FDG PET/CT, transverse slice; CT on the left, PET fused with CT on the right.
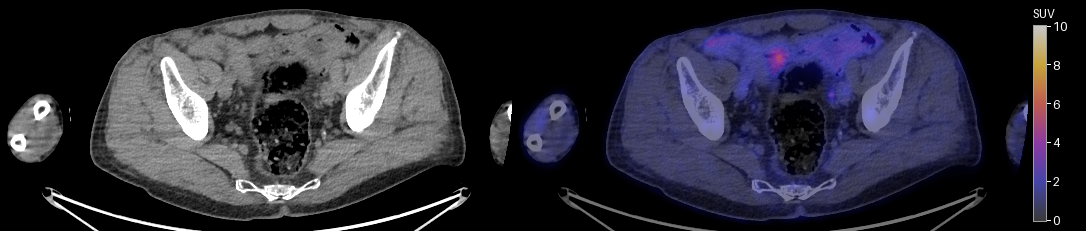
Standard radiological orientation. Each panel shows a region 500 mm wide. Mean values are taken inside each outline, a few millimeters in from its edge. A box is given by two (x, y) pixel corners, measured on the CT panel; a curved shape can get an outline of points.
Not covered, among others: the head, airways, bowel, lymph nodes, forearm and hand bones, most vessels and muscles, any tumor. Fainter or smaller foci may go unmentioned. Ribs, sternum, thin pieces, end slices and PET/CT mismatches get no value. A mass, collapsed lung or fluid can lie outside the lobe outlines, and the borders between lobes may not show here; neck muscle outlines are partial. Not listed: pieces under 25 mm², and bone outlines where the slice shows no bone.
Pelvic level.
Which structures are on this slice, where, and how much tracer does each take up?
Anatomy and uptake:
- Left external iliac artery: (323, 80)-(331, 87)
- Right external iliac artery: (225, 72)-(232, 80)
- Left external iliac vein: (321, 87)-(333, 103)
- Right iliac vein: (218, 78)-(230, 98)
- Left gluteus maximus: outline (441, 119) (445, 136) (432, 152) (384, 169) (337, 196) (327, 198) (321, 195) (323, 183) (367, 147); SUVmean 0.8
- Right gluteus maximus: (109, 130)-(238, 202); SUVmean 0.8
- Left gluteus medius: (376, 49)-(442, 137); SUVmean 0.8
- Right gluteus medius: (110, 68)-(152, 138); SUVmean 0.8
- Left gluteus minimus: (380, 46)-(414, 121); SUVmean 0.8
- Right gluteus minimus: (140, 60)-(180, 132); SUVmean 0.7
- Left iliopsoas: outline (385, 31) (389, 32) (390, 38) (363, 79) (348, 90) (335, 87) (328, 73) (330, 65) (357, 57); SUVmean 0.9
- Right iliopsoas: (158, 45)-(218, 97); SUVmean 0.8
- Left ilium: outline (397, 32) (400, 35) (392, 52) (381, 104) (367, 126) (359, 131) (353, 130) (346, 119) (347, 96) (370, 74) (379, 54); SUVmean 1.1
- Right ilium: (160, 57)-(207, 140); SUVmean 1.1
- Sacrum: (236, 179)-(319, 199); SUVmean 0.9
There is increased uptake at (258, 52)-(266, 63) (peak SUV 5.2 in this picture).